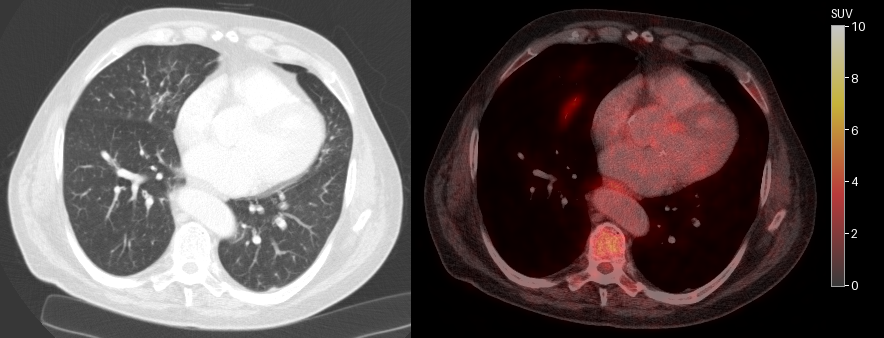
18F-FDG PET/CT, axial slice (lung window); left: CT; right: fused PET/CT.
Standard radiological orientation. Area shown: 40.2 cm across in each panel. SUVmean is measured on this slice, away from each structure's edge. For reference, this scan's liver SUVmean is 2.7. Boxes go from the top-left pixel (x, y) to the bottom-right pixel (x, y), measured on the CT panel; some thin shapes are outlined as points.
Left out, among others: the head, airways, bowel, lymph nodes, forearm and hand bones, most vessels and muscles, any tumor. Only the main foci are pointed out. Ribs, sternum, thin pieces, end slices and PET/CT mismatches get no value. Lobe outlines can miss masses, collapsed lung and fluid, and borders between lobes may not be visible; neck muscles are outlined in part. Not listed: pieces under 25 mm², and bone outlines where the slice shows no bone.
Thoracic level.
Lower lobe of the left lung, (218, 159) to (348, 291), mean SUV 0.6, well below the liver. The lower lobe of the right lung is at (63, 116) to (185, 275), mean SUV 0.5, well below the liver. Middle lobe of the right lung (69, 44) to (219, 131): mean SUV 0.6, well below the liver. The upper lobe of the left lung is at outline (274, 62) (304, 67) (336, 96) (350, 119) (350, 158) (340, 158) (310, 175) (295, 178) (307, 172) (322, 152) (326, 124) (322, 113) (298, 85) (294, 73), mean SUV 0.5, well below the liver. The heart muscle is at outline (292, 103) (308, 104) (321, 113) (325, 124) (324, 145) (307, 171) (288, 182) (263, 188) (257, 179) (291, 166) (305, 154) (314, 137) (314, 126) (307, 114) (298, 112) (270, 131) (258, 132) (248, 122) (249, 115), mean SUV 1.8, below the liver. Left atrium, (185, 144) to (256, 192), mean SUV 1.9, below the liver. Right atrium, (175, 83) to (219, 146), mean SUV 1.8, below the liver. Left ventricle (234, 113) to (313, 178): mean SUV 2.0, below the liver. The right ventricle is at (212, 67) to (301, 114), mean SUV 1.7, below the liver. Aorta (178, 189) to (234, 237) and (215, 110) to (234, 137): mean SUV 2.0, below the liver. Left paraspinal muscles, (194, 287) to (234, 311), mean SUV 1.1. Right paraspinal muscles (138, 286) to (182, 305): mean SUV 1.0. The left scapula is at (355, 212) to (368, 228). The vertebrae (parts of two levels) are at (154, 224) to (222, 295) and (185, 289) to (191, 303), mean SUV 3.3. Right ribs at (86, 48) to (120, 80) and (55, 129) to (62, 180) and outline (69, 236) (87, 262) (101, 273) (113, 278) (145, 282) (120, 287) (95, 279) (78, 259). Left ribs at outline (332, 72) (339, 78) (339, 82) (346, 90) (353, 112) (349, 112) (325, 82) (325, 79) (326, 81) (331, 80) and (346, 161) to (354, 206) and outline (328, 247) (318, 271) (281, 302) (249, 302) (238, 299) (224, 288) (223, 283) (255, 295) (279, 292) (305, 275).
There is a focus of increased uptake in the chest, near the midline, next to the aorta and the left atrium (SUV up to 3.9 here), at (195, 182) to (205, 188).